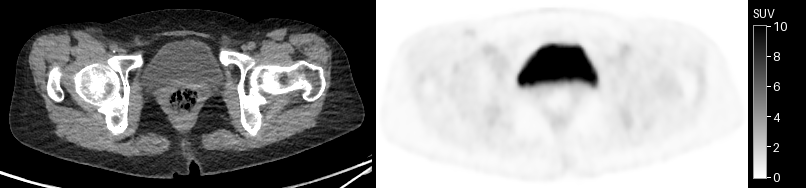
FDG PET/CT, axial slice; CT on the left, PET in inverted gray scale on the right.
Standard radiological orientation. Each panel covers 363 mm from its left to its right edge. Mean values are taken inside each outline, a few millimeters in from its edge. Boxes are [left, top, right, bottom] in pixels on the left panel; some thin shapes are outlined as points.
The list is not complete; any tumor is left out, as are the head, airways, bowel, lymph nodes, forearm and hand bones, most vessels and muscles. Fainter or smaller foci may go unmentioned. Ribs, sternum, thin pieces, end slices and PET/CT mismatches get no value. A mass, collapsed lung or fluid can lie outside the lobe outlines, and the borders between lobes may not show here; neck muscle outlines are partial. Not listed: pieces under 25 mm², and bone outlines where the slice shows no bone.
Pelvic level.
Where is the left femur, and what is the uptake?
At [250, 62, 324, 100]; SUVmean 0.8.
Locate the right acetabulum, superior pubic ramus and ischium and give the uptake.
At [98, 56, 141, 133]; SUVmean 1.4.
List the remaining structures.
Right femoral artery: [110, 43, 117, 51]
Right gluteus maximus: outline 49,103 80,114 111,139 157,138 164,142 165,147 157,154 128,155 81,145 57,131 48,114; SUVmean 0.7
Left acetabulum, superior pubic ramus and ischium: outline 224,51 254,60 243,80 247,92 252,88 265,101 259,106 260,124 254,135 241,122 240,70 233,63 222,63 220,54; SUVmean 1.4
Left femoral vein: [242, 45, 247, 51]
Right gluteus medius: [30, 48, 50, 89]; SUVmean 0.9
Left iliopsoas: [260, 40, 287, 60]; SUVmean 0.7
Urinary bladder: [143, 40, 222, 85]; peak above SUV 10, the top of the scale
Right external iliac or femoral vein: [118, 48, 126, 53]
Right femur: [73, 63, 119, 106] and [47, 68, 62, 100]; SUVmean 0.8
Left femoral artery: [247, 41, 255, 49]
Left gluteus maximus: outline 308,105 318,108 315,120 277,142 243,150 215,151 206,145 206,139 216,133 241,138 258,137 287,113; SUVmean 0.7
Right iliopsoas: [79, 37, 106, 57]; SUVmean 0.7